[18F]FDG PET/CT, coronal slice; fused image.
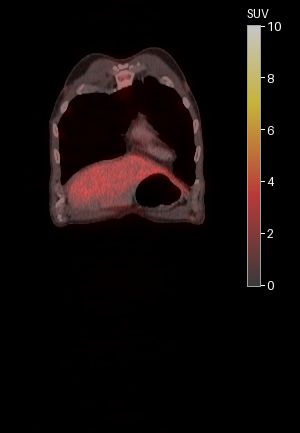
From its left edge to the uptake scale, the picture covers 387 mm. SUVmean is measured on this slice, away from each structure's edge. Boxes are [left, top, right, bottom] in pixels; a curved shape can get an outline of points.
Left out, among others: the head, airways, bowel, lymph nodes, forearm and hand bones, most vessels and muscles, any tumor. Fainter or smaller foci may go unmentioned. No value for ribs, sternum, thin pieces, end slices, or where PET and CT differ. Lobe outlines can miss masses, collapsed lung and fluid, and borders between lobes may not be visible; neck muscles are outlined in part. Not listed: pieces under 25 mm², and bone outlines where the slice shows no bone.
The plane lies in the front part of the trunk.
Liver, [67, 156, 161, 211], SUVmean about 2.4. The left lower lobe is at [183, 178, 192, 183]. The right lower lobe is at [60, 171, 70, 183]. The right middle lobe is at [57, 109, 129, 171], SUVmean about 0.3. Left upper lobe, [129, 77, 194, 181], SUVmean about 0.2. The right upper lobe is at [67, 88, 136, 115], SUVmean about 0.3. Right ventricle, [130, 118, 169, 160], SUVmean about 1.1. The sternum is at [114, 64, 133, 89]. Right ribs at [76, 86, 80, 91] and [60, 101, 66, 111] and [53, 126, 56, 134] and [54, 148, 58, 162]. The left ribs are at [167, 79, 173, 87] and [183, 97, 188, 108] and [193, 120, 197, 132] and [194, 146, 199, 160].